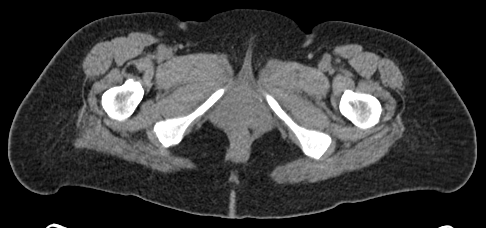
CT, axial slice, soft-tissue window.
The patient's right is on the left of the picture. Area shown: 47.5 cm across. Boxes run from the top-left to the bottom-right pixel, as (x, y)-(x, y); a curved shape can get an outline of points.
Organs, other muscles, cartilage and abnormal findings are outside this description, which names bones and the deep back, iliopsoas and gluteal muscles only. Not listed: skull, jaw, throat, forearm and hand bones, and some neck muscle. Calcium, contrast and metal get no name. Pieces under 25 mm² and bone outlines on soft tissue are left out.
Pelvis.
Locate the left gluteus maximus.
Outline (385, 130) (393, 130) (396, 134) (393, 143) (379, 158) (365, 166) (319, 181) (278, 183) (275, 180) (275, 170) (280, 167) (328, 159).
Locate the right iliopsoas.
At (141, 60)-(153, 78).
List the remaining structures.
Left inferior pubic (ischiopubic) ramus and ischium: outline (266, 94) (276, 100) (280, 109) (298, 127) (330, 137) (330, 144) (319, 158) (305, 153) (300, 142) (269, 106)
Left femur: (339, 90)-(381, 128)
Right inferior pubic (ischiopubic) ramus and ischium: outline (218, 90) (224, 90) (208, 109) (191, 120) (176, 144) (164, 146) (161, 143) (154, 130) (157, 122) (188, 116)
Left iliopsoas: (334, 74)-(353, 92)
Right gluteus maximus: outline (86, 119) (96, 119) (115, 136) (176, 154) (188, 160) (190, 167) (157, 169) (95, 149) (81, 138) (81, 127)
Right femur: (101, 79)-(143, 120)